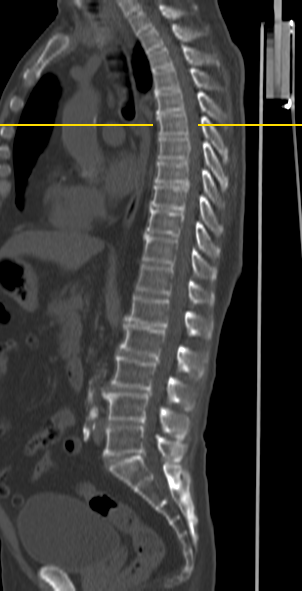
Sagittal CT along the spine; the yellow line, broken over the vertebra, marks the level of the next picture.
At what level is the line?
The line crosses the T6 vertebral body.
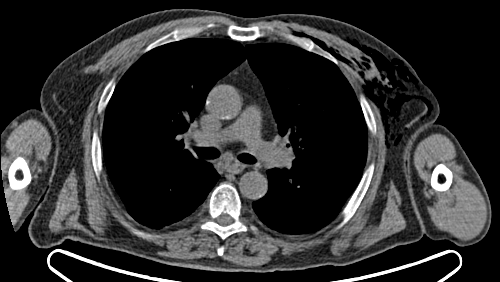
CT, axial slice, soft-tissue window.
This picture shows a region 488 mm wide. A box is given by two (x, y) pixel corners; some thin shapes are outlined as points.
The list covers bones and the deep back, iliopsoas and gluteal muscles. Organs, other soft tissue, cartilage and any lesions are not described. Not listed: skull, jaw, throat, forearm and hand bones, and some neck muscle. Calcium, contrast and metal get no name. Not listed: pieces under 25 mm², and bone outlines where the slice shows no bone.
The part of T5 is at (218, 247)-(223, 254). T6 vertebra: (201, 184)-(247, 237). The left 4th rib is at (308, 43)-(336, 63). The left 5th rib is at (361, 98)-(376, 132). Left 6th rib at outline (372, 166) (373, 171) (364, 194) (353, 214) (340, 226) (345, 220) (345, 209) (349, 201) (357, 191) (363, 176). Right 4th rib at (144, 32)-(177, 51). The right 5th rib is at (98, 83)-(114, 112). Right 6th rib: (92, 135)-(100, 180). Sternum: (228, 25)-(259, 40). Left humerus at (431, 165)-(452, 191). Right humerus: (8, 158)-(30, 190). Left deep back muscles at (228, 235)-(270, 256). Right deep back muscles: (174, 232)-(217, 252).